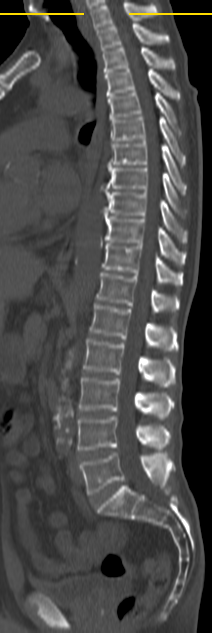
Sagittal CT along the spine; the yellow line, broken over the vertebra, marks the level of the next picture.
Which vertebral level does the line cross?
The line runs through the body of T1.
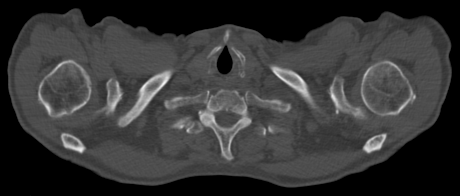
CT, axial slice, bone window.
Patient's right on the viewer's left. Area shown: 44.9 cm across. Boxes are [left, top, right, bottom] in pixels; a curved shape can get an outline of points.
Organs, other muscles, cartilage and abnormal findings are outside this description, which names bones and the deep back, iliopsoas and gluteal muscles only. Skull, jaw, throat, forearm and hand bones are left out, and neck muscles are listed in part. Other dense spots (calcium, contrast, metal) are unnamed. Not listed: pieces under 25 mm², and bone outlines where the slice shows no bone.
T1 at [198, 90, 251, 160]. Part of T2 at [187, 121, 201, 132] and [256, 126, 264, 134]. Left rib 1 at [251, 97, 289, 112]. Left rib 2 at [267, 125, 275, 131]. The right rib 1 is at [165, 96, 202, 108]. Right rib 2 at [172, 117, 191, 128]. The left clavicle is at outline 271,64 296,73 308,87 319,111 275,74 270,68. The right clavicle is at outline 170,68 173,69 171,75 141,113 126,125 116,125 115,119 130,109 143,85 156,73. Left humerus: [361, 60, 415, 116]. The right humerus is at [38, 59, 91, 117]. The left scapula is at [330, 79, 370, 119] and [363, 133, 386, 153]. Right scapula: [83, 80, 120, 121] and [60, 132, 84, 153]. Left paraspinal muscles: [235, 132, 261, 159]. Right paraspinal muscles at [189, 132, 217, 156].